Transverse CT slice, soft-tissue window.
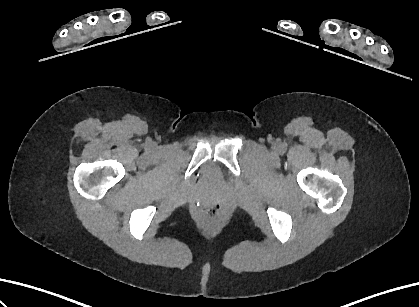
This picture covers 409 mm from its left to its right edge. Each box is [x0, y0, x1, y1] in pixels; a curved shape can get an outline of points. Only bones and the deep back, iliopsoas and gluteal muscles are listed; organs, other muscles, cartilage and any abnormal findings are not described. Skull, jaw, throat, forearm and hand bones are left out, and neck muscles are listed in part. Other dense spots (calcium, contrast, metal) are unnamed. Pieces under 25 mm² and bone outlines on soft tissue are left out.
Pelvic level.
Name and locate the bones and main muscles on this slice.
The left pubic bone is at [214, 137, 242, 175]. Left ischium at [268, 207, 291, 243]. Right ischium: [129, 207, 156, 239]. Right hip bone at [184, 140, 211, 178]. The left femur is at [298, 167, 346, 212]. Right femur: [73, 158, 125, 198]. Left gluteus maximus at [228, 213, 336, 272]. The right gluteus maximus is at outline 75,197 110,211 119,229 134,239 143,242 167,240 179,245 188,253 187,263 183,266 148,263 118,252 84,226 75,212. Left iliopsoas at [289, 147, 313, 166]. Right iliopsoas: [115, 143, 136, 161].